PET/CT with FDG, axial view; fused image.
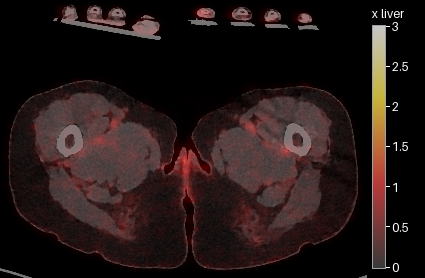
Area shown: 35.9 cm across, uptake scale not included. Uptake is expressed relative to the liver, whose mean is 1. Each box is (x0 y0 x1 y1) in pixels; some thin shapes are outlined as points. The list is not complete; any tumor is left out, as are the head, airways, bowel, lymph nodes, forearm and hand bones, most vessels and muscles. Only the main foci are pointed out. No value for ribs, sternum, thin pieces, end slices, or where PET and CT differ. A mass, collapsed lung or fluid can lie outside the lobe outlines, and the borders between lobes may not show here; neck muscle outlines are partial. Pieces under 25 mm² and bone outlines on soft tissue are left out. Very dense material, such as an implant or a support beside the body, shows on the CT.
Level of the upper thighs, below the pelvic bones.
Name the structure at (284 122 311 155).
Left femur, mean uptake 0.2 times the liver's.
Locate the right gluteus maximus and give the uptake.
Outline 60,177 118,229 97,225 65,205 57,194 56,183; mean uptake 0.2 times the liver's.
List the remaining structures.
Right femur: (57 123 82 156); mean uptake 0.2 times the liver's
Left gluteus maximus: (279 169 318 223); mean uptake 0.2 times the liver's